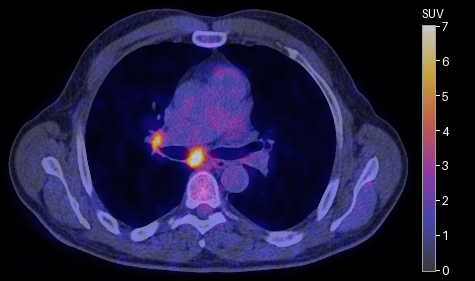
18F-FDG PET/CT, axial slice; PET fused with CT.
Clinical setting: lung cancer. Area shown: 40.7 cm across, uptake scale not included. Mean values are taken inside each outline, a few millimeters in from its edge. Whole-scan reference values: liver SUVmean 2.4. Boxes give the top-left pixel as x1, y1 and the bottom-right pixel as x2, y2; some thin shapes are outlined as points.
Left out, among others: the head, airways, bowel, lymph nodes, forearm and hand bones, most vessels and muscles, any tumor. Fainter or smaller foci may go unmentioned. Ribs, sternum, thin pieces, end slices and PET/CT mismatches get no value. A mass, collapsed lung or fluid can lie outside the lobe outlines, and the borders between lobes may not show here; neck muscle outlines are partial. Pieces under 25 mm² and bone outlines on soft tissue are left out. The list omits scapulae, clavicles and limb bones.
Chest.
The left lower lobe is at x1=229 y1=165 x2=331 y2=230, SUVmean about 0.5, well below the liver. Right lower lobe, x1=96 y1=162 x2=185 y2=226, SUVmean about 0.5, well below the liver. Left upper lobe x1=221 y1=45 x2=334 y2=169: SUVmean about 0.4, well below the liver. Right upper lobe x1=87 y1=43 x2=209 y2=187: SUVmean about 0.5, well below the liver. The aorta is at x1=175 y1=83 x2=209 y2=116 and x1=221 y1=163 x2=249 y2=192, SUVmean about 1.8, below the liver. Pulmonary artery x1=161 y1=70 x2=244 y2=144 and x1=256 y1=153 x2=269 y2=167: SUVmean about 1.9, below the liver. The left deep back muscles are at x1=209 y1=225 x2=249 y2=252, SUVmean about 1.1. The right deep back muscles are at x1=159 y1=227 x2=197 y2=252, SUVmean about 0.9. Sternum at x1=192 y1=31 x2=225 y2=47. The vertebrae (parts of two levels) are at x1=187 y1=171 x2=218 y2=207 and x1=169 y1=214 x2=224 y2=232 and x1=199 y1=239 x2=204 y2=246, SUVmean about 2.4. Right ribs: x1=78 y1=136 x2=92 y2=195 and x1=99 y1=213 x2=118 y2=233 and x1=132 y1=222 x2=157 y2=239. The left ribs are at outline 289,48 308,63 331,91 340,111 341,146 336,138 335,120 326,96 309,71 292,58 and x1=318 y1=182 x2=337 y2=219 and x1=261 y1=232 x2=300 y2=246.
A focus of increased uptake lies in the chest, near the midline, next to the pulmonary artery, at x1=185 y1=146 x2=207 y2=169; peak over SUV 7, where the scale ends. Focal uptake in the chest, right of the midline, next to the pulmonary artery and the right upper lobe, at x1=151 y1=132 x2=161 y2=150: peak SUV 6.6 in this picture.